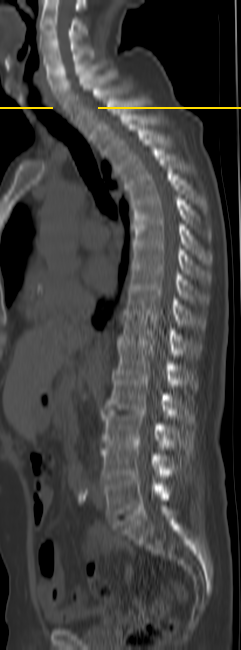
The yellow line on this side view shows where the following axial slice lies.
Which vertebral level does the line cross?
The slice is at T1.
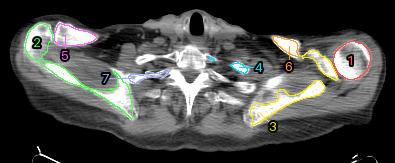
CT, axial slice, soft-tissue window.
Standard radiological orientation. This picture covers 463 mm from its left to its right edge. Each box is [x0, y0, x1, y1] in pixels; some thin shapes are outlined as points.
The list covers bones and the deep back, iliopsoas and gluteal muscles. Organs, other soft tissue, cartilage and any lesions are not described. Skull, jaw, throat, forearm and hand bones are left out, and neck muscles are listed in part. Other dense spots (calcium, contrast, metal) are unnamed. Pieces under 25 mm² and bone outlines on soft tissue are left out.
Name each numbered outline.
1: left humerus
2: right scapula
3: left scapula
4: left rib 1
5: right clavicle
6: left clavicle
7: right rib 2
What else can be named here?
Part of C7: [184, 46, 196, 50]
T1: [177, 50, 204, 68]
Part of T2: outline 174,71 187,84 193,83 200,74 213,82 211,86 202,87 195,94 189,114 185,94 178,87 165,83 166,78
Part of T3: [206, 92, 217, 102]
Left rib 2: [234, 82, 253, 92] and [211, 72, 228, 81]
Left rib 3: [223, 95, 240, 104]
Right rib 1: [136, 52, 176, 63]
Right rib 3: [148, 93, 156, 97]
Left paraspinal muscles: [194, 94, 216, 121]
Right paraspinal muscles: [161, 87, 184, 120]